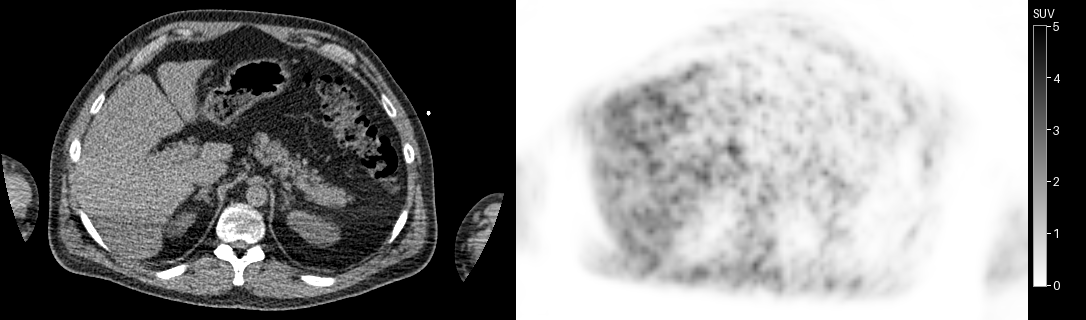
18F-FDG PET/CT, transverse slice; CT on the left, PET in inverted gray scale on the right.
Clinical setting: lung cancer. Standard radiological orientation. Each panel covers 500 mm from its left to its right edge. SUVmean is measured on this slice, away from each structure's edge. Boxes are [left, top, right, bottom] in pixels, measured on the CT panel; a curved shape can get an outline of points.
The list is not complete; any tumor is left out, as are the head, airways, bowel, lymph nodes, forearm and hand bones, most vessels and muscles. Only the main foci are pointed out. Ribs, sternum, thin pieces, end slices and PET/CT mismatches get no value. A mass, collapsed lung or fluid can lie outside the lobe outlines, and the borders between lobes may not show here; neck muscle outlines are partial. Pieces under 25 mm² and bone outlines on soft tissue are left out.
The slice passes through the abdomen.
On this slice:
- Left adrenal gland: [280, 189, 293, 205]
- Right adrenal gland: [194, 186, 210, 202]
- Left kidney: [288, 211, 339, 244]
- Right kidney: [166, 212, 196, 236]
- Liver: [75, 60, 231, 257]; SUVmean 1.8
- Pancreas: outline 258,132 267,134 269,140 279,140 289,157 297,158 316,172 324,183 344,189 345,197 350,199 336,207 318,204 311,199 306,193 311,188 310,180 283,174 277,164 263,162 255,156 257,145 254,137; SUVmean 1.1, below the liver
- Stomach: [200, 58, 290, 124]; SUVmean 0.7, well below the liver
- Aorta: [246, 185, 267, 205]; SUVmean 1.4, below the liver
- Inferior vena cava: [194, 165, 222, 185]; SUVmean 1.7, similar to the liver
- Portal and splenic vein: [147, 143, 197, 164] and [294, 180, 310, 191]; SUVmean 1.3, below the liver
- Left deep back muscles: [246, 263, 303, 296]; SUVmean 1.2
- Right deep back muscles: [178, 260, 233, 291]; SUVmean 1.5
- Vertebrae (parts of two levels): [217, 220, 227, 237] and [228, 234, 242, 239] and [215, 245, 231, 251] and [248, 246, 263, 256] and outline 215,252 220,254 231,252 238,260 248,254 262,259 249,262 240,274 242,284 234,284 234,266 227,259 217,256
- Right ribs: [92, 94, 103, 111] and [71, 140, 79, 159] and [81, 212, 105, 247] and [157, 266, 182, 277]
- Left ribs: [381, 95, 394, 114] and [405, 143, 413, 160] and [391, 211, 407, 241] and [303, 277, 334, 285]